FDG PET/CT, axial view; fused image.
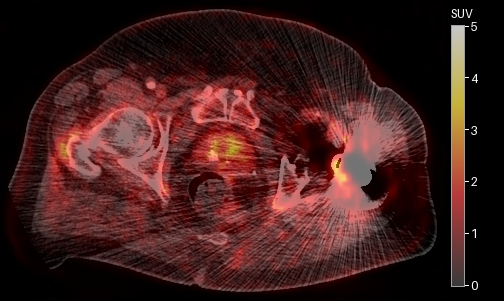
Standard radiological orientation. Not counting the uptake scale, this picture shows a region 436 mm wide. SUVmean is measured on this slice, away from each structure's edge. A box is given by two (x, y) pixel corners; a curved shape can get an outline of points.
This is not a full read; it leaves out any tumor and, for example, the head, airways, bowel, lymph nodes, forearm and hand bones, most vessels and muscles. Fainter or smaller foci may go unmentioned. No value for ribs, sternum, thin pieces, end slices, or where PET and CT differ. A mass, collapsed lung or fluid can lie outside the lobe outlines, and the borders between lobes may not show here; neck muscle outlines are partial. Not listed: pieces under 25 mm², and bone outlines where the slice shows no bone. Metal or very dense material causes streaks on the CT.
Pelvis.
On this slice:
Right femoral artery: (146, 79)-(154, 88)
Right femoral vein: (155, 84)-(167, 97)
Left gluteus maximus: (229, 219)-(356, 271); SUVmean 0.8
Right gluteus maximus: (41, 176)-(188, 263); SUVmean 0.8
Right gluteus medius: (57, 136)-(63, 155)
Right iliopsoas: (106, 78)-(143, 101); SUVmean 1.1
Left hip bone: (272, 156)-(317, 211); SUVmean 1.2
Left pubic bone: (229, 90)-(259, 128); SUVmean 1.5
Right acetabulum and ischium: outline (158, 113) (168, 113) (171, 118) (167, 151) (160, 172) (167, 193) (163, 198) (118, 161) (158, 145) (161, 137); SUVmean 1.1
Right pubic bone: (191, 87)-(227, 123); SUVmean 1.4
Coccyx or lowest sacrum: (203, 232)-(228, 245)
Left femur: (329, 146)-(378, 210); SUVmean 0.8
Right femur: (66, 107)-(153, 177); SUVmean 0.8